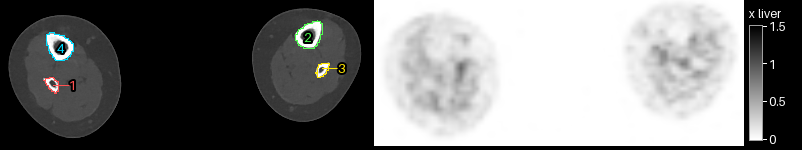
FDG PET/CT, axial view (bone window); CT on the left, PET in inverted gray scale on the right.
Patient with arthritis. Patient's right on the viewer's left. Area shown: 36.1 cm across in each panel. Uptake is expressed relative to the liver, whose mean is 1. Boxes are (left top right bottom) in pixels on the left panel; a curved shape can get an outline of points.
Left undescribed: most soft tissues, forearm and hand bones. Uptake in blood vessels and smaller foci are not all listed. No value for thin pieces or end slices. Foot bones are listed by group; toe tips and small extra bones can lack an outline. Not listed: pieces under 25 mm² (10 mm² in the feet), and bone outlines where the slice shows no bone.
Lower legs.
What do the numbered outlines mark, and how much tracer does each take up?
1: right fibula
2: left tibia, mean uptake 0.1 times the liver's
3: left fibula
4: right tibia, mean uptake 0.2 times the liver's